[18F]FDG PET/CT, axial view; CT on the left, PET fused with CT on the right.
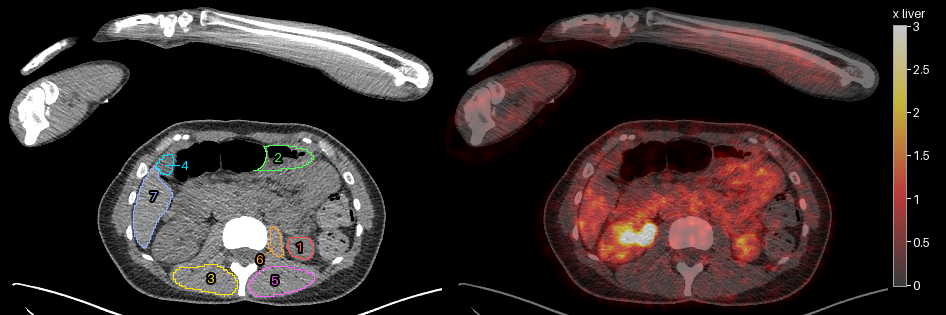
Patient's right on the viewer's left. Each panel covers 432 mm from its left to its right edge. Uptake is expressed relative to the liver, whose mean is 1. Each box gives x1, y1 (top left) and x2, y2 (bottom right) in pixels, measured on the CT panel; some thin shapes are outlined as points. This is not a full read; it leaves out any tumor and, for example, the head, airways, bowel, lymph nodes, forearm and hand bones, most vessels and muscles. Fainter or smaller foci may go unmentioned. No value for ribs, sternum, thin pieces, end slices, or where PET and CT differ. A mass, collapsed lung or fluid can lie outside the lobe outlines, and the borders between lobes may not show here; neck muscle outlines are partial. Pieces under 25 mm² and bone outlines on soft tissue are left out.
Abdomen.
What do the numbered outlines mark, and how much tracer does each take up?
1: left kidney, mean uptake 1.3 times the liver's
2: stomach, mean uptake 0.6 times the liver's
3: right deep back muscles, mean uptake 0.2 times the liver's
4: gallbladder
5: left deep back muscles, mean uptake 0.2 times the liver's
6: left psoas, mean uptake 0.2 times the liver's
7: liver, mean uptake on this slice 0.8 times the whole liver's mean
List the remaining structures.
Right kidney: x1=153 y1=218 x2=198 y2=260; mean uptake 1.6 times the liver's
Pancreas: x1=202 y1=186 x2=228 y2=197
Aorta: x1=243 y1=202 x2=258 y2=214
Inferior vena cava: x1=214 y1=203 x2=233 y2=217
Right psoas: x1=202 y1=226 x2=221 y2=254; mean uptake 0.3 times the liver's
Right humerus: x1=20 y1=88 x2=48 y2=144; mean uptake 0.3 times the liver's
Vertebra: x1=222 y1=216 x2=266 y2=249 and x1=232 y1=263 x2=255 y2=296
Right ribs: x1=138 y1=164 x2=146 y2=177 and x1=130 y1=192 x2=135 y2=202 and x1=127 y1=226 x2=130 y2=237 and x1=142 y1=255 x2=150 y2=259
Left ribs: x1=344 y1=172 x2=352 y2=183 and x1=353 y1=200 x2=358 y2=208 and x1=358 y1=224 x2=361 y2=234 and x1=333 y1=257 x2=341 y2=262
On PET there is increased uptake at x1=173 y1=223 x2=210 y2=245, in or next to the right kidney (peak above 3 times the liver's mean, the top of the scale).